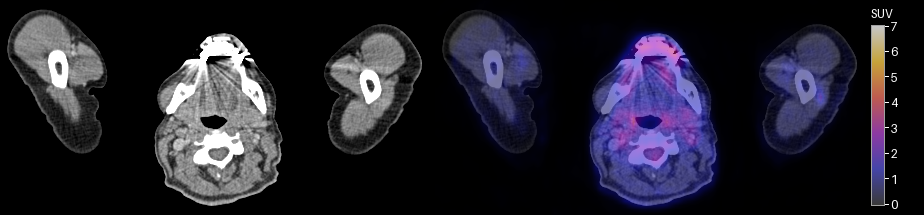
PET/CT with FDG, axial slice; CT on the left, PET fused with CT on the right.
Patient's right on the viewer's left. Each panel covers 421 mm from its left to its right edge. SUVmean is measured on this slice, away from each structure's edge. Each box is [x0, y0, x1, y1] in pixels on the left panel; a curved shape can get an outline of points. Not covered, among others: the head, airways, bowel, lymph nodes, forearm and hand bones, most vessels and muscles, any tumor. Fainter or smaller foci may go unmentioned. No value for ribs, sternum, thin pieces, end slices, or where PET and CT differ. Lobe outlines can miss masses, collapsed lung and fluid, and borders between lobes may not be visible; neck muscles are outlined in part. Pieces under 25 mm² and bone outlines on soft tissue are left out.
Level of the upper cervical spine.
[{"structure": "left humerus", "location": "[360, 69, 380, 103]", "uptake": "SUVmean about 0.8"}, {"structure": "right humerus", "location": "[49, 49, 67, 88]", "uptake": "SUVmean about 0.9"}, {"structure": "cervical vertebra", "location": "[194, 132, 242, 167]"}]